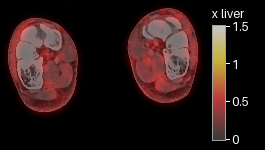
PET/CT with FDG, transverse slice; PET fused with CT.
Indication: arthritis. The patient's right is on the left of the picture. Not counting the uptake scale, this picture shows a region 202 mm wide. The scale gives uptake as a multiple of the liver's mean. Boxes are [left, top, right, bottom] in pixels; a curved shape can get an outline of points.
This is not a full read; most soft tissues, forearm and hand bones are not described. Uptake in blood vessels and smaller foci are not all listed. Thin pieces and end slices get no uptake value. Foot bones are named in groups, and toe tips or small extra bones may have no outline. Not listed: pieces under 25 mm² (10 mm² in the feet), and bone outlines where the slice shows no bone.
The slice passes through the ankles or feet.
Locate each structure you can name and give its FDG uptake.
The left tarsal bones are at [142, 16, 190, 78], mean uptake 0.1 times the liver's. Right tarsal bones [16, 22, 61, 87]: mean uptake 0.1 times the liver's.